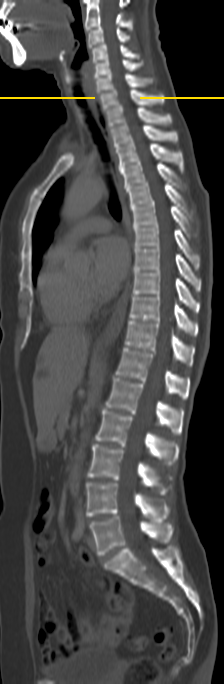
Sagittal CT along the spine; the yellow line, broken over the vertebra, marks the level of the next picture.
The line runs through the body of C7.
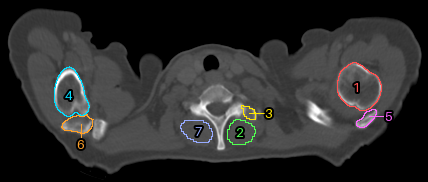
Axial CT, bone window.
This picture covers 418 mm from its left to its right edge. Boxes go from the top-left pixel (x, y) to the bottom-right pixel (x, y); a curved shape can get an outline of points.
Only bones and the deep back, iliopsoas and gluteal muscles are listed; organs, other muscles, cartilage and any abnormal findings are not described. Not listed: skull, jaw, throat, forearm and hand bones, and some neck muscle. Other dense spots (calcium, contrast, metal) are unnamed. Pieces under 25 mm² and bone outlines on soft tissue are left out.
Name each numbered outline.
1: left humerus
2: left deep back muscles (part)
3: T1 vertebra
4: right humerus
5: left scapula
6: right scapula
7: right deep back muscles (part)
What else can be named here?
C7 vertebra: outline (213, 85) (228, 89) (232, 98) (229, 102) (207, 104) (205, 107) (210, 114) (219, 117) (230, 106) (242, 103) (242, 113) (239, 116) (232, 114) (223, 126) (223, 148) (218, 148) (213, 123) (203, 114) (184, 107) (186, 102) (199, 105) (200, 95) and (238, 94) to (246, 99)
Left clavicle: (307, 101) to (333, 126)
Right clavicle: (92, 119) to (106, 138)